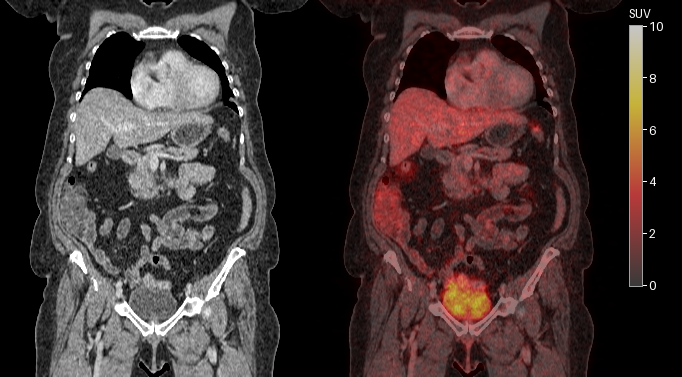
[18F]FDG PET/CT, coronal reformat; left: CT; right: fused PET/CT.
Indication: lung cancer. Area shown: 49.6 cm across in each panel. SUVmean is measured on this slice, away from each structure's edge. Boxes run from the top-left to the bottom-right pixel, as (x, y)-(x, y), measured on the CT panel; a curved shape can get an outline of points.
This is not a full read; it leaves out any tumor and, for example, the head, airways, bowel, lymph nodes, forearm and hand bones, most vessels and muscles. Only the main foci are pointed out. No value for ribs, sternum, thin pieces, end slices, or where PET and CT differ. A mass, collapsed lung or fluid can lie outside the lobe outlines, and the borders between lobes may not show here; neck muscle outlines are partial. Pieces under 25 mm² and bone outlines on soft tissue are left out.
The plane lies in the middle of the trunk.
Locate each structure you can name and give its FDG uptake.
On this slice:
Urinary bladder: (129, 285)-(175, 320); peak SUV 7.9 in this picture
Gallbladder: (106, 144)-(120, 158); SUVmean about 0.8
Liver: (74, 88)-(202, 164); SUVmean about 2.7
Left lower lobe: (226, 103)-(237, 112)
Right lower lobe: (83, 90)-(86, 95)
Right middle lobe: (85, 62)-(131, 98); SUVmean about 0.5
Left upper lobe: outline (183, 36) (197, 39) (215, 54) (224, 69) (227, 87) (232, 97) (228, 100) (223, 97) (221, 79) (214, 68) (196, 59) (182, 48) (178, 39); SUVmean about 0.6
Right upper lobe: (93, 34)-(143, 65); SUVmean about 0.5
Pancreas: outline (167, 146) (175, 146) (176, 148) (191, 146) (197, 150) (197, 153) (187, 160) (175, 157) (168, 151) (166, 153) (158, 153) (159, 157) (151, 155) (149, 173) (152, 178) (152, 187) (132, 187) (129, 176) (134, 172) (137, 159) (151, 148) (166, 148); SUVmean about 1.6
Stomach: (170, 116)-(211, 147); SUVmean about 0.8
Myocardium: (169, 64)-(219, 108); SUVmean about 1.4
Right atrium: (130, 64)-(157, 108); SUVmean about 1.9
Left ventricle: (187, 69)-(214, 102); SUVmean about 1.6
Right ventricle: (156, 54)-(189, 110); SUVmean about 1.9
Aorta: (151, 66)-(164, 78)
Left iliac artery: (186, 283)-(191, 288)
Right iliac artery: (115, 281)-(120, 286)
Left iliac or femoral vein: (186, 289)-(190, 295)
Right external iliac or femoral vein: (115, 287)-(121, 297)
Portal and splenic vein: (110, 124)-(133, 130) and (158, 154)-(172, 157) and (151, 156)-(157, 162)
Pulmonary artery: (165, 53)-(174, 55)
Left gluteus medius: (237, 268)-(247, 292); SUVmean about 0.9
Left gluteus minimus: (225, 264)-(239, 297); SUVmean about 1.1
Left iliopsoas: outline (226, 255) (227, 260) (223, 269) (211, 281) (207, 292) (202, 297) (195, 295) (193, 293) (193, 283) (196, 279) (202, 278) (211, 272) and (210, 308)-(225, 335); SUVmean about 1.1
Right iliopsoas: (85, 266)-(113, 325); SUVmean about 1.1
Left hip bone: outline (187, 296) (201, 298) (202, 303) (198, 312) (191, 316) (183, 314) (170, 326) (164, 335) (157, 335) (155, 331) (156, 324) (163, 323) (172, 317); SUVmean about 1.3
Left ilium: outline (232, 248) (243, 249) (244, 254) (233, 261) (216, 295) (206, 299) (213, 281) (220, 275); SUVmean about 1.6
Right pubic bone: outline (121, 302) (126, 302) (139, 319) (152, 326) (151, 333) (143, 335) (139, 328) (129, 320) (128, 316) (119, 314) (115, 310) (115, 304) (120, 304); SUVmean about 1.4
Right ilium: (70, 249)-(86, 273) and (93, 279)-(96, 290); SUVmean about 1.4
Left femur: (204, 306)-(210, 314)
Sternum: (140, 26)-(170, 38)
Right ribs: (107, 32)-(115, 37) and (93, 47)-(98, 53) and (85, 62)-(91, 68) and (81, 79)-(84, 83) and (75, 92)-(80, 100) and (71, 113)-(74, 121) and (70, 133)-(73, 142)
Left ribs: (190, 34)-(199, 38) and (211, 47)-(217, 53) and (222, 62)-(227, 68) and (228, 77)-(231, 82) and (232, 88)-(238, 97) and (238, 107)-(241, 115) and (240, 135)-(242, 142) and (240, 158)-(242, 162)